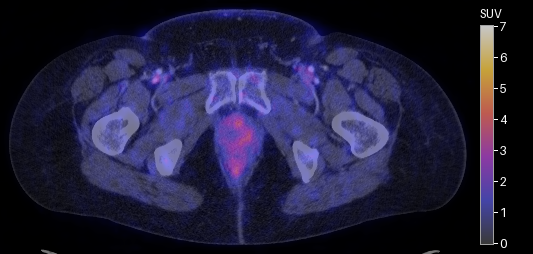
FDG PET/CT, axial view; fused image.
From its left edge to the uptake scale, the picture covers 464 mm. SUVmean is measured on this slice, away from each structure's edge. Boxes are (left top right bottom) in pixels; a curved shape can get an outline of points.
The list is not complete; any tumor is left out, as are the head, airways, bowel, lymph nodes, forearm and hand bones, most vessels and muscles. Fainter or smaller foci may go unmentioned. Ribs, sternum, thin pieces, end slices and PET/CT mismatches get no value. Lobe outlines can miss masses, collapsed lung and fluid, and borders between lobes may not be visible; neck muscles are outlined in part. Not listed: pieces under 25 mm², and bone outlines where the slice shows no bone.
Pelvic level.
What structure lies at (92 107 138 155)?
Right femur, SUVmean 0.8.
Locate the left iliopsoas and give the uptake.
At (325 81 349 108); SUVmean 0.8.
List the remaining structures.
Left femur: (332 111 387 157); SUVmean 0.8
Left ischium: (293 141 318 182); SUVmean 1.1
Left gluteus maximus: (288 156 385 212); SUVmean 0.8
Right ischium: (154 139 181 174); SUVmean 1.1
Left pubic bone: (239 72 270 114); SUVmean 1.4
Right gluteus maximus: (83 153 198 209); SUVmean 0.6
Right iliopsoas: (123 83 147 109); SUVmean 0.8
Right pubic bone: (205 70 235 114); SUVmean 1.3